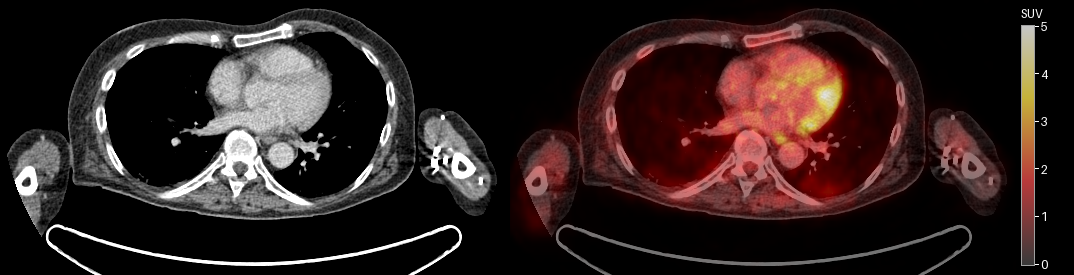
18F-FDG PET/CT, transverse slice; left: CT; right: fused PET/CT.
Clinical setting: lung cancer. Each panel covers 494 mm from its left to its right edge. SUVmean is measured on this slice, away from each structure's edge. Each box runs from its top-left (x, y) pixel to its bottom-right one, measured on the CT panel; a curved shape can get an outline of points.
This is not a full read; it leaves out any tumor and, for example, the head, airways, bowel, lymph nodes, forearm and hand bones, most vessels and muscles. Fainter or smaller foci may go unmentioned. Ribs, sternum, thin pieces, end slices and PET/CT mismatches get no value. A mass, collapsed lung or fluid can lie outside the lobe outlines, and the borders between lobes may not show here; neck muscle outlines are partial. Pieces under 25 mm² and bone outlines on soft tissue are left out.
Thoracic level.
| Structure | Location | Uptake |
|---|---|---|
| left lower lobe | (275, 117) to (384, 196) | SUVmean 0.9 |
| right lower lobe | (106, 97) to (223, 186) | SUVmean 0.8 |
| right middle lobe | (107, 45) to (223, 113) | SUVmean 0.5 |
| left upper lobe | (300, 33) to (387, 129) | SUVmean 0.4 |
| myocardium | (274, 65) to (334, 125) | SUVmean 3.1 |
| left atrium | (224, 99) to (296, 132) | SUVmean 1.9 |
| right atrium | (208, 59) to (245, 105) | SUVmean 1.5 |
| left ventricle | (268, 80) to (320, 118) | SUVmean 2.5 |
| right ventricle | (241, 45) to (314, 78) | SUVmean 1.8 |
| aorta | (268, 142) to (294, 169) and (244, 80) to (265, 99) | SUVmean 1.7 |
| left deep back muscles | (240, 185) to (282, 209) | SUVmean 1.1 |
| right deep back muscles | (195, 182) to (230, 204) | SUVmean 0.8 |
| left humerus | (451, 152) to (475, 178) | SUVmean 0.5 |
| right humerus | (15, 166) to (36, 195) | SUVmean 0.8 |
| sternum | (233, 27) to (283, 46) | - |
| vertebrae (parts of two levels) | outline (234, 131) (243, 131) (253, 139) (256, 146) (256, 153) (251, 156) (256, 173) (254, 176) (244, 175) (248, 172) (249, 165) (242, 159) (231, 162) (234, 175) (221, 172) (229, 156) (250, 156) (252, 152) (251, 143) (243, 136) (232, 138) (226, 150) (226, 140) and (229, 177) to (250, 195) | - |
| right ribs | (127, 45) to (143, 58) and (101, 71) to (114, 90) and (97, 108) to (105, 132) and (107, 145) to (123, 175) and outline (221, 154) (224, 162) (206, 181) (179, 195) (163, 196) (199, 176) | - |
| left ribs | (363, 48) to (377, 65) and (386, 83) to (394, 105) and (380, 125) to (390, 145) and outline (259, 158) (279, 185) (290, 193) (304, 198) (305, 201) (295, 202) (270, 189) (256, 167) and (349, 165) to (371, 192) | - |